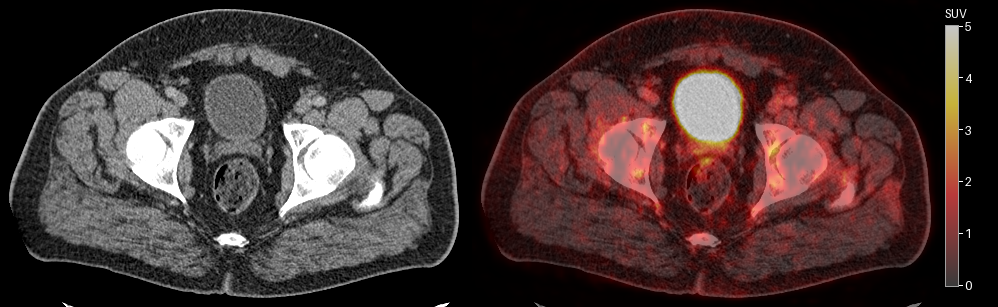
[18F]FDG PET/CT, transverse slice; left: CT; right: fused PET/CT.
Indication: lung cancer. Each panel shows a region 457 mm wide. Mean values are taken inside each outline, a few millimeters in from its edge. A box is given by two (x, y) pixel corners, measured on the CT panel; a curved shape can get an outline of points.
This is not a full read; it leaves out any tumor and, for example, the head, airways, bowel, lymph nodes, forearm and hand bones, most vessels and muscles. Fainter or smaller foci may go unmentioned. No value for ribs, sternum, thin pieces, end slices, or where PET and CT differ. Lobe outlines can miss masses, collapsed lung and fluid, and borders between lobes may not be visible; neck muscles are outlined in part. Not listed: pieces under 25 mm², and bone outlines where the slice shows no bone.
Pelvic level.
Structures:
- Bladder: (205, 75)-(265, 141); peak above the display maximum of SUV 5
- Left external iliac or femoral artery: (314, 95)-(327, 105)
- Right external iliac or femoral artery: (164, 88)-(176, 97)
- Left external iliac or femoral vein: (295, 97)-(311, 113)
- Right external iliac or femoral vein: (174, 92)-(187, 107)
- Left gluteus maximus: (254, 198)-(425, 277); mean SUV 0.5
- Right gluteus maximus: (44, 172)-(205, 273); mean SUV 0.5
- Right gluteus medius: (57, 123)-(105, 188); mean SUV 0.8
- Left gluteus minimus: (372, 148)-(377, 157)
- Right gluteus minimus: (100, 138)-(131, 180); mean SUV 0.9
- Left iliopsoas muscle: (314, 100)-(368, 133); mean SUV 0.8
- Right iliopsoas muscle: (117, 81)-(170, 116); mean SUV 0.8
- Left pelvic bone around the acetabulum: (280, 123)-(334, 216); mean SUV 1.7
- Right pelvic bone around the acetabulum: (134, 118)-(193, 202); mean SUV 1.5
- Coccyx or lowest sacrum: (217, 234)-(247, 245)
- Left femur: (304, 134)-(355, 186) and (360, 180)-(382, 206); mean SUV 0.9
- Right femur: (125, 127)-(165, 167); mean SUV 0.8